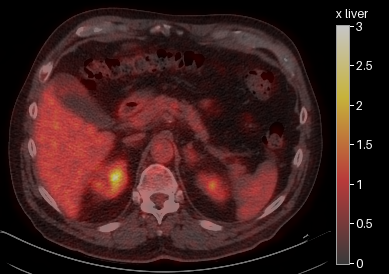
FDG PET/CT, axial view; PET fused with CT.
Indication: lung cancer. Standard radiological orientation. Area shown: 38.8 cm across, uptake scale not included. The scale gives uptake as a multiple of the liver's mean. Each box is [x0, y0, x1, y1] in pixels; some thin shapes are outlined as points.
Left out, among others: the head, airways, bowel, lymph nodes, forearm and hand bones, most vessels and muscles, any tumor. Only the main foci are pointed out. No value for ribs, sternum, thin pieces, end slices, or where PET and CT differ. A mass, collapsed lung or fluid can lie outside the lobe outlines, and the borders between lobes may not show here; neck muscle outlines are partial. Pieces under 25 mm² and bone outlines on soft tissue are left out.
The slice passes through the abdomen.
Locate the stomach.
At [130, 88, 154, 102].
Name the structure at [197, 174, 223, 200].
Left kidney, mean uptake 1.1 times the liver's.
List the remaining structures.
Gallbladder: [53, 72, 96, 119]; mean uptake 0.5 times the liver's
Portal and splenic vein: [124, 111, 154, 127] and [206, 144, 225, 159] and [169, 110, 181, 116]
Left deep back muscles: [164, 216, 218, 247]; mean uptake 0.2 times the liver's
Right adrenal gland: [125, 143, 133, 146]
Aorta: [151, 139, 173, 161]; mean uptake 0.8 times the liver's
Inferior vena cava: [123, 133, 143, 142]
Spleen: [231, 160, 277, 220]; mean uptake 0.7 times the liver's
Right kidney: [93, 161, 127, 198]; mean uptake 1.6 times the liver's
Left ribs: [300, 108, 306, 123] and [294, 150, 301, 165] and [260, 196, 284, 217] and [198, 220, 222, 230]
Liver: [34, 79, 114, 216]; here 1.0 times the whole liver's mean
Right deep back muscles: [102, 217, 154, 245]; mean uptake 0.3 times the liver's
Vertebrae (parts of two levels): [137, 164, 177, 207] and outline 174,206 177,206 177,208 173,211 166,212 161,217 160,222 151,212 146,212 142,209 151,207 156,210 161,210 165,207; mean uptake 0.7 times the liver's
Right ribs: [39, 64, 51, 80] and [29, 103, 36, 117] and [28, 139, 35, 156] and [39, 187, 58, 211] and [134, 192, 139, 200] and [98, 223, 118, 231]
Left adrenal gland: [183, 144, 201, 164]
Pancreas: outline 158,96 191,104 201,127 206,131 206,138 197,137 196,131 180,114 181,110 164,109 155,114 152,111 142,111 148,102 and [230, 163, 243, 174]; mean uptake 0.6 times the liver's
Increased uptake in or close to the right kidney lies at [111, 172, 119, 182]; peak uptake 2.7 times the liver's mean.